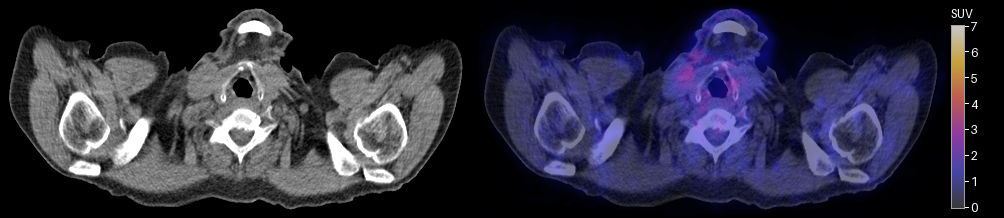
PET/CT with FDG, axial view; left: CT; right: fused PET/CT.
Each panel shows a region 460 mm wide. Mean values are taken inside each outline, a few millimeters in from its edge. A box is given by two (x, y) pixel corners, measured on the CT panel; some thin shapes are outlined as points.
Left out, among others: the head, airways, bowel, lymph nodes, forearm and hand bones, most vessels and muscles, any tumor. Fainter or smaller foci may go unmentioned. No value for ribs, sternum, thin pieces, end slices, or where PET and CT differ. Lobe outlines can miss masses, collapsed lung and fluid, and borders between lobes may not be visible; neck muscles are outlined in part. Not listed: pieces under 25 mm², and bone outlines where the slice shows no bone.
Level of the lower cervical spine.
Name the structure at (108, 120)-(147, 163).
Right clavicle, SUVmean 1.1.
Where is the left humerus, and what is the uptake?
At (354, 103)-(406, 164); SUVmean 0.6.
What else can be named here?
Left scapula: (360, 159)-(392, 182); SUVmean 0.5
Cervical vertebrae (parts of two levels): (265, 108)-(271, 117) and (233, 109)-(255, 117) and outline (232, 115) (235, 115) (235, 120) (245, 123) (258, 117) (258, 128) (275, 123) (275, 127) (240, 160) (226, 143) (212, 140) (215, 129) (205, 122) (212, 120) (221, 126) (222, 121); SUVmean 1.5
Right humerus: (60, 91)-(109, 154); SUVmean 0.8
Right deep back muscles (part): (201, 144)-(229, 170); SUVmean 1.1
Left deep back muscles (part): (249, 144)-(275, 171); SUVmean 1.1
Left clavicle: (328, 134)-(359, 174); SUVmean 0.8
Right scapula: (70, 159)-(99, 174); SUVmean 1.0